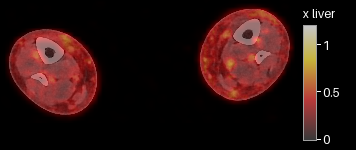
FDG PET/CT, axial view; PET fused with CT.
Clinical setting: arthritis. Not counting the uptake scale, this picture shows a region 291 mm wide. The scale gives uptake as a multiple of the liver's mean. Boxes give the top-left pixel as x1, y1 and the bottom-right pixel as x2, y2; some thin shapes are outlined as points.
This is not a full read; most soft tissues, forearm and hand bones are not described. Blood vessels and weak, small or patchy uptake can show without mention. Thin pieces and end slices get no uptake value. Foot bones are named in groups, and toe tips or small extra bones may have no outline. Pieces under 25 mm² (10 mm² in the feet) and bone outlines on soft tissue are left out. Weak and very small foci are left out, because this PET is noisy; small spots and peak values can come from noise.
The slice passes through the lower legs.
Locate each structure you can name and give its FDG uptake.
| Structure | Location | Uptake |
|---|---|---|
| left fibula | x1=256 y1=50 x2=269 y2=63 | - |
| right fibula | x1=32 y1=72 x2=48 y2=85 | - |
| left tibia | x1=235 y1=18 x2=261 y2=45 | mean uptake 0.1 times the liver's |
| right tibia | x1=36 y1=36 x2=63 y2=65 | mean uptake 0.1 times the liver's |